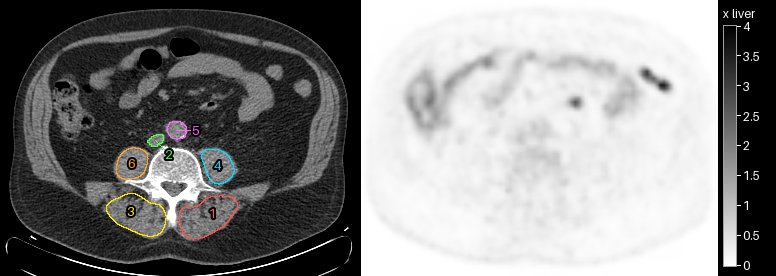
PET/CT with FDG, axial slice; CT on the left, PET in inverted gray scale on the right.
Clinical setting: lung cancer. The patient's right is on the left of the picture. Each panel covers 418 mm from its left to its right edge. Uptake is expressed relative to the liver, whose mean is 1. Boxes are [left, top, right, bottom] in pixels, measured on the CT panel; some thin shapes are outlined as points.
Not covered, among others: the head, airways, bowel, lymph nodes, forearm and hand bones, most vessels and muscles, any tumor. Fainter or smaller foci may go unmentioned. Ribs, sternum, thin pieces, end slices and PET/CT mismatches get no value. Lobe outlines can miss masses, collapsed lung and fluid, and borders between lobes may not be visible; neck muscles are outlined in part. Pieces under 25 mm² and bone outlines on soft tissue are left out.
Abdominal level.
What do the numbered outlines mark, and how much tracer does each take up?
1: left deep back muscles, mean uptake 0.3 times the liver's
2: inferior vena cava
3: right deep back muscles, mean uptake 0.2 times the liver's
4: left psoas, mean uptake 0.3 times the liver's
5: aorta, mean uptake 0.7 times the liver's
6: right psoas, mean uptake 0.3 times the liver's
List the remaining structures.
Vertebra: outline 165,148 189,152 198,163 202,180 218,190 201,190 195,200 184,196 178,200 174,206 173,221 167,217 170,207 165,198 160,195 152,196 144,189 123,181 143,180 149,173 153,158; mean uptake 0.6 times the liver's
Further areas of uptake in the abdomen or pelvis: [282, 70, 307, 89] and [211, 100, 217, 105]; highest among them: peak uptake 3.5 times the liver's mean.